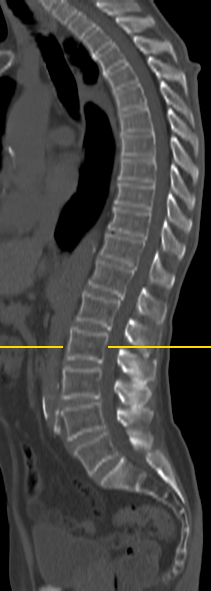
The yellow line on this side view shows where the following axial slice lies.
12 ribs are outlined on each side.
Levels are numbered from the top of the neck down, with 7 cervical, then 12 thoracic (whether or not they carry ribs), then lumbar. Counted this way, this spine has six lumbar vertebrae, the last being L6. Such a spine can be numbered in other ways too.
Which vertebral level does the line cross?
The line runs through the body of L3.
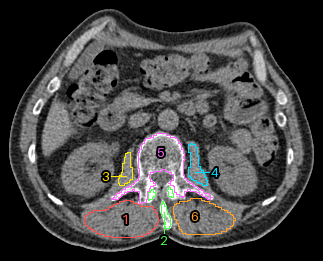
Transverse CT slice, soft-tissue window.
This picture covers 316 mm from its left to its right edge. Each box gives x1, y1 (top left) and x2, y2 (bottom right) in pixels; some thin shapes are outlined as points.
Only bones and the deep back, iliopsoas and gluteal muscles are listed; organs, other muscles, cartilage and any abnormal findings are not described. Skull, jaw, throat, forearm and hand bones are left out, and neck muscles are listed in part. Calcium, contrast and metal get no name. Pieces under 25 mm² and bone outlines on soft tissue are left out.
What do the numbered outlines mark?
1: right deep back muscles
2: L2 vertebra
3: right psoas
4: left psoas
5: L3 vertebra
6: left deep back muscles
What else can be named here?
Left 10th rib: x1=276 y1=112 x2=284 y2=125
Left 11th rib: x1=288 y1=149 x2=292 y2=162
Left 12th rib: x1=264 y1=197 x2=275 y2=203
Right 9th rib: x1=48 y1=78 x2=58 y2=91
Right 10th rib: x1=33 y1=100 x2=41 y2=112
Right 11th rib: x1=28 y1=144 x2=33 y2=160
Right 12th rib: x1=48 y1=193 x2=61 y2=203